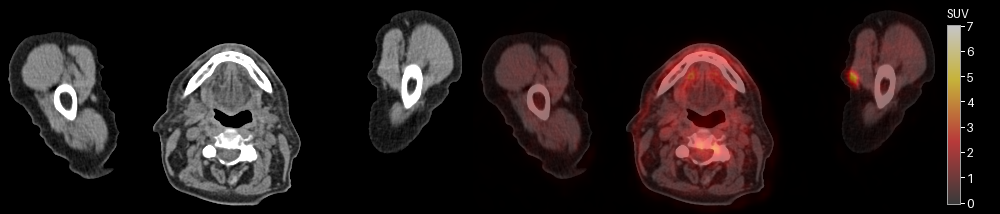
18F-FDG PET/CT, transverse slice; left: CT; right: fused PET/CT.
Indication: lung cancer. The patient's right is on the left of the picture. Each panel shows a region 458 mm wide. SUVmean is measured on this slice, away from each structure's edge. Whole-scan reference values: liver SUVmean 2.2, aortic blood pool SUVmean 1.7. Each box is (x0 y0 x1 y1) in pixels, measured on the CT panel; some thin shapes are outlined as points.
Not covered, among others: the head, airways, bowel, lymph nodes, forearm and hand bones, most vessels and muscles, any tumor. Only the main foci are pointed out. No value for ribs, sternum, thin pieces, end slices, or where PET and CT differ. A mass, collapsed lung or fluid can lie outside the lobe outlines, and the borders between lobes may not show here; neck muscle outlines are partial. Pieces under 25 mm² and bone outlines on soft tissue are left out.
Level of the upper cervical spine.
| Structure | Location | Uptake |
|---|---|---|
| left humerus | (402 63 421 108) | mean SUV 1.0 |
| right humerus | (54 83 76 120) | mean SUV 1.0 |
| cervical vertebra | (214 133 256 164) and (203 145 214 157) | - |
Focal uptake in the left arm or shoulder, at (376 72 383 82): SUV up to 4.5 here.